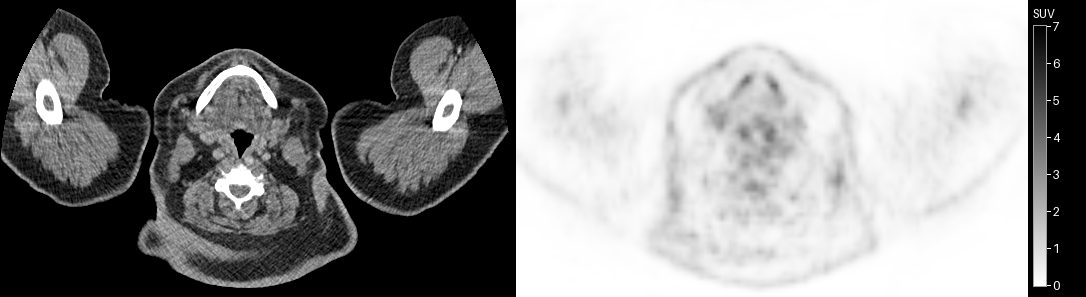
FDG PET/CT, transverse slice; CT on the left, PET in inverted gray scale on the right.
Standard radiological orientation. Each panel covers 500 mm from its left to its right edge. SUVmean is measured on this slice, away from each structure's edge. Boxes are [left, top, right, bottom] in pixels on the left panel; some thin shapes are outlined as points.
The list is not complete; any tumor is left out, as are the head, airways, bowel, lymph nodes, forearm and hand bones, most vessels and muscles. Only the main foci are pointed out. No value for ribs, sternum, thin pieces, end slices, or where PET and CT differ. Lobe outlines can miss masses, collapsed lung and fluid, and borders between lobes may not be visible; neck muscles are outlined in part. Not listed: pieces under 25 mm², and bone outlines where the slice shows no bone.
Level of the upper cervical spine.
Anatomy and uptake:
- Left humerus: [433, 89, 461, 130]; SUVmean 1.4
- Right humerus: [36, 79, 61, 124]; SUVmean 1.1
- Cervical vertebra: [215, 169, 263, 208]